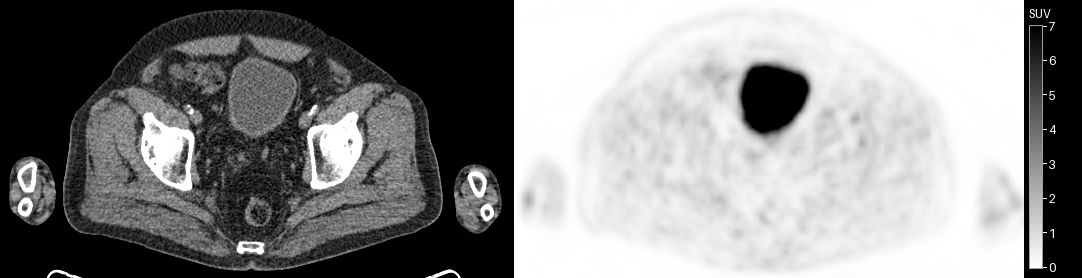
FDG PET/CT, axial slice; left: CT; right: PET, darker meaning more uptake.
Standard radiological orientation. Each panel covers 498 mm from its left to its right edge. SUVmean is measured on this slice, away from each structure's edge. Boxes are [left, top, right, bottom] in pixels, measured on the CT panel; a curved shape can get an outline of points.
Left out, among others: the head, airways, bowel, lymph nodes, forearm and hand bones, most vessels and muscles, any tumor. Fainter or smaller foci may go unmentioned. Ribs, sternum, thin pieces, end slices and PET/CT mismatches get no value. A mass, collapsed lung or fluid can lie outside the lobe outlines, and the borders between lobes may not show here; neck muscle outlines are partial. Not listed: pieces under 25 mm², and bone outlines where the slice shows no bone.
Pelvic level.
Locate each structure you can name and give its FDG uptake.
Urinary bladder, [229, 58, 294, 136], peak above SUV 7, the top of the scale. Left external iliac or femoral artery: [311, 105, 319, 115]. Right external iliac artery: [184, 105, 193, 113]. Left external iliac or femoral vein at [300, 111, 311, 127]. Right external iliac or femoral vein at [191, 109, 202, 124]. Left gluteus maximus, outline 415,185 419,189 420,205 407,218 337,236 307,252 289,255 280,250 286,239 306,223 348,209 387,202, SUVmean 0.6. The right gluteus maximus is at outline 94,180 115,199 163,209 193,220 222,242 223,252 217,255 203,252 130,225 92,218 84,210 84,200, SUVmean 0.6. Left gluteus medius, [349, 111, 416, 202], SUVmean 0.9. Right gluteus medius, [87, 116, 131, 196], SUVmean 0.9. Left gluteus minimus [348, 111, 382, 185]: SUVmean 1.0. Right gluteus minimus, [117, 113, 156, 181], SUVmean 0.9. The left iliopsoas is at [318, 88, 370, 121], SUVmean 0.9. The right iliopsoas is at [132, 91, 187, 127], SUVmean 1.2. The left ilium and acetabulum are at [308, 113, 362, 188], SUVmean 1.0. Right ilium and acetabulum, [141, 113, 193, 190], SUVmean 0.8. Coccyx or lowest sacrum: [237, 242, 263, 253].